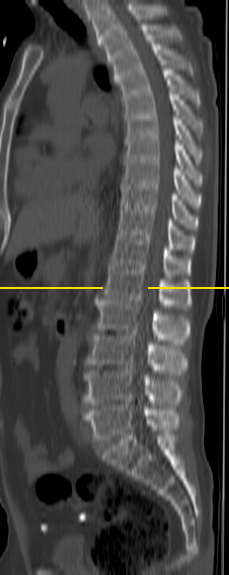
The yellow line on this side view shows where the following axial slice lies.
The line crosses the L1 vertebral body.
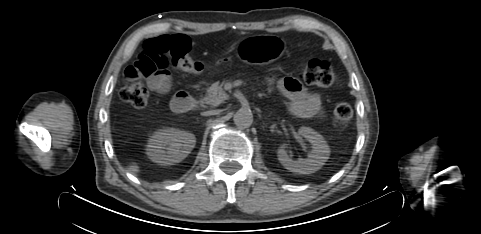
Axial CT, soft-tissue window.
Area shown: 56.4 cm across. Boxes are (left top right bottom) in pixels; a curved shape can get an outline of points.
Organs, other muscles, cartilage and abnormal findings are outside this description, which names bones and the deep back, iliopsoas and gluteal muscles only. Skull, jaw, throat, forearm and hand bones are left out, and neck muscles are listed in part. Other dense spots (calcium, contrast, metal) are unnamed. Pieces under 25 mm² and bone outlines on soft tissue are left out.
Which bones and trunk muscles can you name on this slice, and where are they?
| Structure | Location |
|---|---|
| L1 vertebra | (196 129 262 202) |
| left 8th rib | (352 73 358 89) |
| left 9th rib | (357 102 363 116) |
| left 10th rib | (357 135 363 150) |
| left 11th rib | (330 171 343 182) |
| left 12th rib | (283 185 308 190) |
| right 8th rib | (106 77 112 94) |
| right 9th rib | (100 109 106 121) |
| right 10th rib | (105 141 112 157) |
| right 11th rib | (127 173 138 183) |
| right 12th rib | (165 183 183 189) |
| left humerus | (424 183 436 202) |
| right humerus | (20 123 50 151) |
| left deep back muscles | (237 181 306 211) |
| right deep back muscles | (156 184 224 212) |
| right psoas | (199 153 203 160) |